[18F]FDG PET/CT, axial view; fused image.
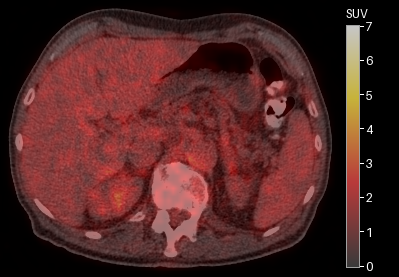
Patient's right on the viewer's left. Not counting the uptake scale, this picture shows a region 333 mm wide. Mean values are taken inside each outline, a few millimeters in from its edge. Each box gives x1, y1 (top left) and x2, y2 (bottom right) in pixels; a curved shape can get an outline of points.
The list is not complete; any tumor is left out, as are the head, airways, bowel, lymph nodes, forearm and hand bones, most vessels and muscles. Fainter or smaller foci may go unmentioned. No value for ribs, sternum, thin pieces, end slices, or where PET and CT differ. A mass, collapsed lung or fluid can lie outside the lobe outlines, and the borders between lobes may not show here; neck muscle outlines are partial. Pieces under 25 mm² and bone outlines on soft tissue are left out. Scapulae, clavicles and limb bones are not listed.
Abdominal level.
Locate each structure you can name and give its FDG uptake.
| Structure | Location | Uptake |
|---|---|---|
| left adrenal gland | x1=223 y1=148 x2=234 y2=171 | - |
| left kidney | x1=226 y1=175 x2=248 y2=207 | SUVmean 1.5 |
| right kidney | x1=86 y1=175 x2=142 y2=219 | SUVmean 2.0 |
| liver | x1=23 y1=38 x2=197 y2=225 | SUVmean 1.6 |
| pancreas | outline 200,92 208,92 211,99 203,101 195,97 180,108 184,111 176,121 165,124 157,121 158,112 165,106 171,105 178,98 and x1=215 y1=102 x2=228 y2=119 | SUVmean 1.4 |
| spleen | x1=254 y1=111 x2=311 y2=227 | SUVmean 1.6 |
| stomach | x1=148 y1=40 x2=261 y2=111 | SUVmean 0.7 |
| aorta | x1=186 y1=140 x2=214 y2=167 | SUVmean 1.9 |
| inferior vena cava | x1=129 y1=137 x2=159 y2=167 | SUVmean 1.5 |
| portal and splenic vein | x1=108 y1=123 x2=153 y2=134 and x1=181 y1=112 x2=196 y2=121 and x1=237 y1=145 x2=248 y2=156 | - |
| left deep back muscles | x1=178 y1=232 x2=251 y2=258 | SUVmean 0.6 |
| right deep back muscles | x1=103 y1=226 x2=162 y2=253 | SUVmean 0.7 |
| vertebrae (parts of two levels) | x1=166 y1=163 x2=207 y2=241 and x1=152 y1=175 x2=170 y2=207 and x1=152 y1=208 x2=167 y2=228 and x1=157 y1=220 x2=188 y2=256 | SUVmean 1.9 |
| right ribs | x1=24 y1=88 x2=34 y2=104 and x1=17 y1=134 x2=22 y2=148 and x1=34 y1=199 x2=51 y2=216 and x1=129 y1=212 x2=144 y2=221 and x1=86 y1=232 x2=99 y2=238 | - |
| left ribs | x1=309 y1=100 x2=316 y2=116 and x1=315 y1=135 x2=321 y2=150 and x1=305 y1=186 x2=313 y2=202 and x1=265 y1=226 x2=277 y2=234 | - |